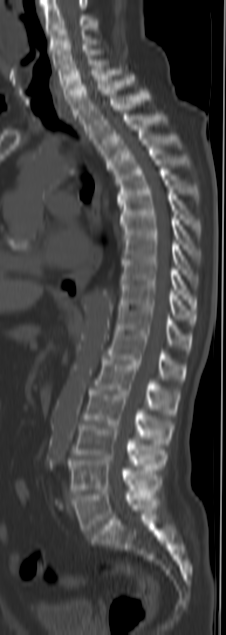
CT, curved sagittal reformat along the spine, bone window.
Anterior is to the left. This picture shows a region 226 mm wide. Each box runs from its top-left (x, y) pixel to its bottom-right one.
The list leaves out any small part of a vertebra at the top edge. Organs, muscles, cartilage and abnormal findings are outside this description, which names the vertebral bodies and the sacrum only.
C2 at (43, 0) to (65, 34) (only partly shown). The C3 vertebra is at (50, 30) to (68, 49). The C4 vertebra is at (52, 45) to (70, 64). C5 at (59, 65) to (76, 80). C6 at (63, 78) to (82, 95). The C7 vertebra is at (70, 94) to (88, 111). The T1 vertebra is at (81, 108) to (101, 126). T2: (90, 125) to (115, 146). The T3 vertebra is at (104, 140) to (127, 164). The T4 vertebra is at (114, 155) to (140, 179). T5 at (121, 175) to (148, 194). The T6 vertebra is at (122, 195) to (152, 214). T7: (124, 215) to (156, 234). T8: (125, 240) to (156, 259). T9 at (124, 260) to (156, 280). T10: (121, 285) to (155, 309). T11 at (117, 310) to (150, 334). T12 at (110, 335) to (145, 364). L1: (98, 360) to (135, 391). L2 at (85, 390) to (124, 424). L3 at (74, 425) to (116, 456). L4: (69, 460) to (108, 489). L5 at (75, 495) to (110, 529). Sacrum and coccyx: (91, 510) to (191, 619).